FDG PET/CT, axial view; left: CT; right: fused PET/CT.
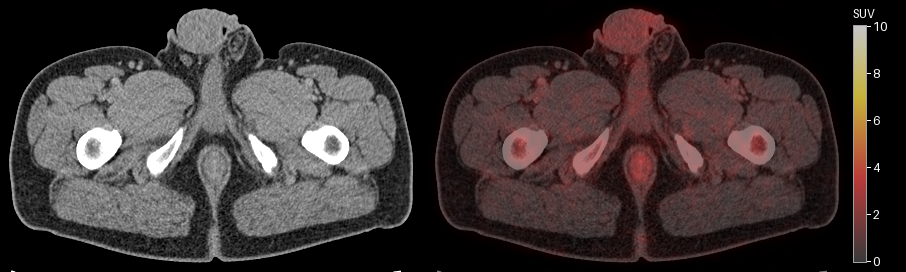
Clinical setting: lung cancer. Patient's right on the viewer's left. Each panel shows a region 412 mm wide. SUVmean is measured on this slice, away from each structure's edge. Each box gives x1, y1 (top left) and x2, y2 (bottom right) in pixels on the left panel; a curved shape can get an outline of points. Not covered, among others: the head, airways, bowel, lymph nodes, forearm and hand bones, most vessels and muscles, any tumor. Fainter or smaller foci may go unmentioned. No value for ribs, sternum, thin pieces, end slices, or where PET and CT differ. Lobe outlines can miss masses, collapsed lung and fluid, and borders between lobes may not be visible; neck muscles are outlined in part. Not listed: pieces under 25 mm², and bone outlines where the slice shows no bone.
Pelvis.
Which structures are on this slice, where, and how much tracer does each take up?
On this slice:
- Left gluteus maximus: x1=236 y1=178 x2=372 y2=234; SUVmean 0.5
- Right gluteus maximus: x1=57 y1=181 x2=190 y2=235; SUVmean 0.6
- Left inferior pubic (ischiopubic) ramus and ischium: x1=248 y1=133 x2=277 y2=172; SUVmean 1.2
- Right inferior pubic (ischiopubic) ramus and ischium: x1=147 y1=128 x2=183 y2=173; SUVmean 1.8
- Left femur: x1=302 y1=125 x2=348 y2=163; SUVmean 1.5
- Right femur: x1=76 y1=127 x2=121 y2=168; SUVmean 1.5